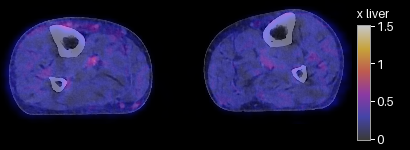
PET/CT with FDG, axial view; fused image.
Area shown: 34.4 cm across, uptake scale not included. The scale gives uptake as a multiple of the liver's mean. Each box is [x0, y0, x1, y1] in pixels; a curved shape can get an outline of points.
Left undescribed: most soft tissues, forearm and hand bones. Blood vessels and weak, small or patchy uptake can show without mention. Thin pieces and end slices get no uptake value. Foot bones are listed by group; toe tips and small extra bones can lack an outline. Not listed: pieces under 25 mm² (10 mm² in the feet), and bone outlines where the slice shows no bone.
The slice passes through the lower legs.
[{"structure": "left fibula", "location": "[293, 65, 307, 81]"}, {"structure": "right fibula", "location": "[50, 75, 66, 91]"}, {"structure": "left tibia", "location": "[264, 11, 296, 47]", "uptake": "about 0.1 x liver"}, {"structure": "right tibia", "location": "[49, 23, 84, 57]", "uptake": "about 0.1 x liver"}]